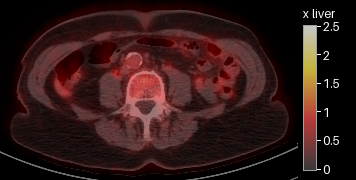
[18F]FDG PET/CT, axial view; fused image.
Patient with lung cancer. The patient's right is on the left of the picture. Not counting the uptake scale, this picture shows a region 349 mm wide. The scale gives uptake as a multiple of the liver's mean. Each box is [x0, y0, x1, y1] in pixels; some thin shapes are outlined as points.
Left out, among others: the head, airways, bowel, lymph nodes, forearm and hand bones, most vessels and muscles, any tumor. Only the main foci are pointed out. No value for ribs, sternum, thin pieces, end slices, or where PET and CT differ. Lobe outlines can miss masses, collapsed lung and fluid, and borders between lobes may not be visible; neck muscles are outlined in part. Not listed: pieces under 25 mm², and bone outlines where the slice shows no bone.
The slice passes through the abdomen.
| Structure | Location | Uptake |
|---|---|---|
| liver | [55, 80, 70, 97] | - |
| aorta | [125, 53, 141, 67] | - |
| inferior vena cava | [121, 65, 128, 74] | - |
| left deep back muscles | [153, 116, 195, 147] | mean uptake 0.3 times the liver's |
| right deep back muscles | [96, 120, 142, 148] | mean uptake 0.3 times the liver's |
| left psoas | [167, 69, 189, 104] | mean uptake 0.3 times the liver's |
| right psoas | [101, 73, 120, 107] | mean uptake 0.3 times the liver's |
| vertebra | outline 142,71 153,72 160,78 164,100 178,110 168,113 162,110 152,116 148,122 148,139 144,137 144,122 140,117 129,113 113,113 126,101 129,80 | mean uptake 0.8 times the liver's |